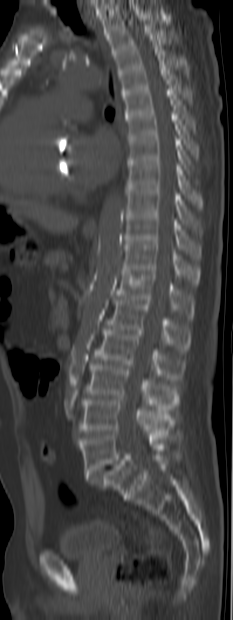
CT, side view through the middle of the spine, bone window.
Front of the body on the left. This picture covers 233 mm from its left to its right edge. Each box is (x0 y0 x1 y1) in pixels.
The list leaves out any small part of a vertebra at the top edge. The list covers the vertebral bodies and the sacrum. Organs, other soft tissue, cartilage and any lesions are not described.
Vertebral bodies, top to bottom:
- C7: (95 0 113 14) (cut by the top edge)
- T1: (102 10 123 31)
- T2: (109 33 132 50)
- T3: (116 50 141 69)
- T4: (121 70 148 94)
- T5: (125 95 152 114)
- T6: (128 115 156 139)
- T7: (130 140 159 159)
- T8: (129 160 159 189)
- T9: (128 190 159 214)
- T10: (126 215 157 239)
- T11: (124 245 157 269)
- T12: (119 275 152 299)
- L1: (112 303 147 329)
- L2: (101 333 138 364)
- L3: (90 365 128 394)
- L4: (82 400 119 429)
- L5: (81 435 117 469)
- Sacrum and coccyx: (103 455 209 599)